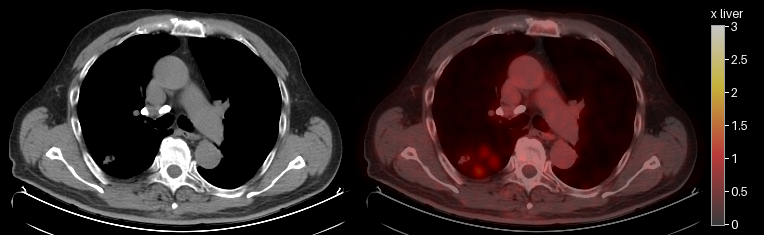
PET/CT with FDG, axial view; CT on the left, PET fused with CT on the right.
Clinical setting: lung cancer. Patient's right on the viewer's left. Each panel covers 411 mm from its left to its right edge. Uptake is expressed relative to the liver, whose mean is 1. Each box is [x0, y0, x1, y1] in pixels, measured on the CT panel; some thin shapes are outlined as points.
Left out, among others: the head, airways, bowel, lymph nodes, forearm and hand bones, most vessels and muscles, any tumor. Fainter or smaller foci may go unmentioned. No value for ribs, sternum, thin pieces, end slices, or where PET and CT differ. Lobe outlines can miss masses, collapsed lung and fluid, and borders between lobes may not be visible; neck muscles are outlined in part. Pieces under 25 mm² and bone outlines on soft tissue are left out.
Thoracic level.
On this slice:
- Left lower lobe: [197, 145, 256, 188]; mean uptake 0.3 times the liver's
- Right lower lobe: [92, 129, 172, 179]; mean uptake 0.4 times the liver's
- Left upper lobe: [189, 38, 280, 166]; mean uptake 0.2 times the liver's
- Right upper lobe: [78, 35, 178, 151]; mean uptake 0.2 times the liver's
- Aorta: [155, 56, 187, 88] and [194, 142, 222, 169]; mean uptake 0.6 times the liver's
- Pulmonary artery: [184, 90, 221, 138]; mean uptake 0.6 times the liver's
- Left deep back muscles: [178, 187, 202, 206]; mean uptake 0.3 times the liver's
- Right deep back muscles: [140, 184, 169, 205]; mean uptake 0.5 times the liver's
- Left scapula: outline 298,156 302,158 304,162 303,166 299,168 288,169 268,188 248,197 247,196 250,192 259,192 266,188 288,166 289,163
- Right scapula: outline 54,147 60,150 64,160 80,178 97,185 102,192 77,178 62,160 47,156 46,153
- Sternum: [172, 19, 204, 36]
- Vertebrae (parts of two levels): [169, 139, 188, 154] and [149, 146, 202, 191]
- Right ribs: [119, 32, 135, 43] and [81, 57, 95, 77] and [70, 89, 78, 105] and [72, 119, 80, 139] and [85, 154, 106, 183] and [153, 158, 158, 169]
- Left ribs: [237, 38, 256, 54] and [279, 81, 287, 102] and [279, 116, 285, 135] and [261, 152, 274, 174] and [190, 162, 208, 186] and [214, 187, 243, 197]